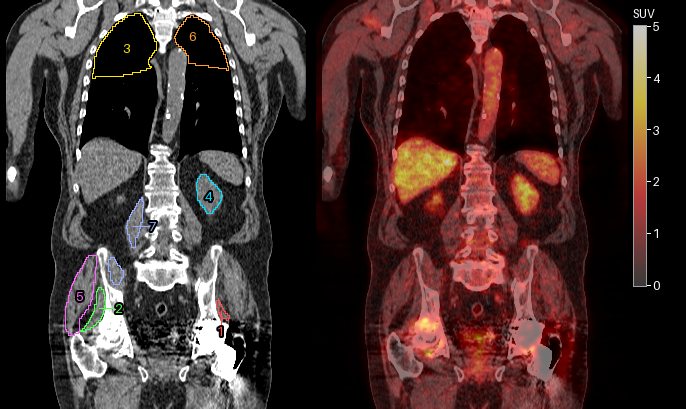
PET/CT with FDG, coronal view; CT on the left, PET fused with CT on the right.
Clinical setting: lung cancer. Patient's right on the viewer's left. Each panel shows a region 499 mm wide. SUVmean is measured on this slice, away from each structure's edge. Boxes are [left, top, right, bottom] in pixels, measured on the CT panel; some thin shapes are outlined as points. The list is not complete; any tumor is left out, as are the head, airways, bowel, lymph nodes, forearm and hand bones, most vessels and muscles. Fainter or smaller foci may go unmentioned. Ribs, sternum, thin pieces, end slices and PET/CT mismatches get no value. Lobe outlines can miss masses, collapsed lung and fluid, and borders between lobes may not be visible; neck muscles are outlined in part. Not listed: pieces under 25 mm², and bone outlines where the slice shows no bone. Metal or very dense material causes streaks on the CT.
The plane lies in the back part of the trunk.
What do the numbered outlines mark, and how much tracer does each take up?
1: left gluteus minimus
2: right gluteus minimus, SUVmean 0.8
3: right upper lobe, SUVmean 0.4
4: left kidney, SUVmean 2.9
5: right gluteus medius, SUVmean 0.8
6: left upper lobe, SUVmean 0.5
7: right psoas and iliacus, SUVmean 0.9
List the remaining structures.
Right kidney: [117, 195, 121, 202]
Liver: [77, 139, 140, 202]; SUVmean 3.0
Left lower lobe: [178, 64, 241, 158]; SUVmean 0.4
Right lower lobe: [80, 68, 156, 155]; SUVmean 0.5
Spleen: [199, 150, 242, 185]; SUVmean 2.1
Aorta: [162, 51, 185, 142]; SUVmean 2.0
Left gluteus medius: [218, 253, 252, 318]; SUVmean 0.9
Left psoas: [179, 195, 199, 243]; SUVmean 1.0
Left iliacus: [200, 259, 207, 271]
Left hip bone: outline 214,244 220,246 220,252 215,266 213,303 215,304 217,318 226,325 225,333 220,333 217,329 211,329 203,341 206,352 197,355 193,361 191,357 192,328 200,320 197,289 200,281 207,280 211,275 213,263 210,250; SUVmean 0.9
Left inferior pubic (ischiopubic) ramus and ischium: [179, 366, 189, 380]
Right ilium and acetabulum: outline 98,248 106,248 107,250 105,266 107,280 116,289 121,289 121,316 128,332 132,357 116,354 122,341 111,327 108,327 105,331 100,331 98,327 106,309 105,285 96,252; SUVmean 1.7
Right inferior pubic (ischiopubic) ramus and ischium: [138, 366, 147, 382]
Sacrum: [133, 261, 196, 290]; SUVmean 1.5
Left femur: [197, 321, 236, 385]; SUVmean 0.6
Right femur: [70, 326, 121, 378]; SUVmean 0.8
Right humerus: [7, 167, 15, 181]; SUVmean 0.6
Left scapula: outline 237,0 242,0 238,14 243,21 245,31 251,32 254,36 252,44 247,44 244,35 244,26 232,14 232,9 219,8 235,8; SUVmean 1.0
Right scapula: outline 77,0 82,0 82,3 83,4 97,4 98,2 100,2 100,3 99,5 97,6 97,7 95,8 91,8 90,10 87,10 86,12 83,12 82,14 80,15 79,18 78,18 76,21 76,25 75,26 75,31 74,32 74,35 73,37 71,38 70,37 68,37 68,36 66,35 65,33 65,28 66,26 73,26 76,22 76,19 77,18 77,13 79,12 79,8 77,5; SUVmean 0.7
Vertebrae (parts of 11 levels): [143, 0, 158, 5] and [172, 0, 189, 7] and [152, 9, 174, 23] and [155, 24, 171, 37] and [155, 24, 163, 33] and [157, 36, 166, 50] and [162, 39, 167, 42] and [159, 51, 164, 52] and [157, 146, 166, 147] and [148, 152, 174, 168] and [145, 169, 177, 188] and [145, 191, 179, 211] and [150, 210, 179, 226] and [144, 229, 156, 239] and [172, 231, 181, 239] and [139, 244, 154, 256] and [169, 248, 187, 262]; SUVmean 1.5
Right ribs: [136, 0, 143, 5] and [144, 9, 152, 16] and [115, 13, 126, 20] and [99, 30, 106, 37] and [91, 45, 95, 53] and [86, 60, 91, 68] and [83, 75, 88, 85] and [82, 92, 87, 100] and [80, 109, 84, 117] and [77, 126, 81, 134] and [76, 148, 79, 158] and [74, 184, 78, 190]
Left ribs: [191, 0, 194, 5] and [177, 11, 188, 18] and [195, 13, 210, 20] and [214, 30, 220, 37] and [224, 45, 229, 52] and [229, 60, 234, 68] and [232, 75, 237, 83] and [235, 90, 239, 100] and [236, 107, 241, 117] and [239, 124, 243, 134] and [242, 148, 246, 157] and [246, 176, 249, 185]